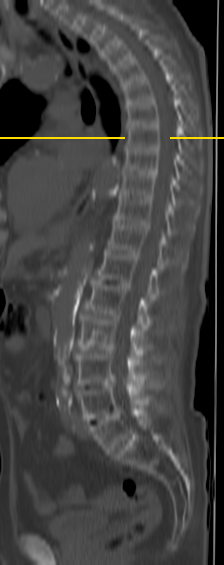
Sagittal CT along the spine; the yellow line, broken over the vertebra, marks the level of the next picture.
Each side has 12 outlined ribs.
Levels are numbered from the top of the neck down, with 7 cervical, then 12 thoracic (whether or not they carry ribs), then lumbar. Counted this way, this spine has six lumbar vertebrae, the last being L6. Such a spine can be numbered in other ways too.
The line crosses the T8 vertebral body.
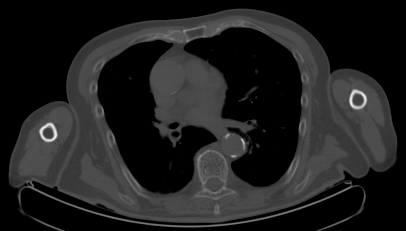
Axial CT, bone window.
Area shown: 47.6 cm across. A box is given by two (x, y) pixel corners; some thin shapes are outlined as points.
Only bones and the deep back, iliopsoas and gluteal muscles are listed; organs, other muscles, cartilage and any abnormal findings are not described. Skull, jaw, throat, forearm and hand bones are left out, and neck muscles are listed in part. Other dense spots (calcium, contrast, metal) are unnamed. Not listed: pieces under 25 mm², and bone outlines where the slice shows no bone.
| Structure | Location |
|---|---|
| part of T7 | (214, 204)-(218, 213) |
| T8 vertebra | (194, 150)-(234, 199) |
| left 3rd rib | (242, 21)-(266, 33) |
| left 4th rib | (293, 52)-(303, 62) |
| left 5th rib | (301, 74)-(308, 84) |
| left 6th rib | (301, 95)-(307, 107) |
| left 7th rib | (299, 120)-(305, 135) |
| left 8th rib | (285, 158)-(298, 183) |
| right 3rd rib | (133, 35)-(149, 41) |
| right 4th rib | (93, 60)-(103, 72) |
| right 5th rib | (90, 83)-(96, 93) |
| right 6th rib | (95, 105)-(103, 118) |
| right 7th rib | (107, 131)-(115, 148) |
| right 8th rib | (123, 168)-(147, 197) |
| sternum | (181, 26)-(207, 41) |
| left humerus | (349, 89)-(366, 109) |
| right humerus | (39, 122)-(57, 142) |
| left scapula | (296, 174)-(308, 190) |
| left deep back muscles | (221, 197)-(254, 209) |
| right deep back muscles | (180, 199)-(211, 212) |